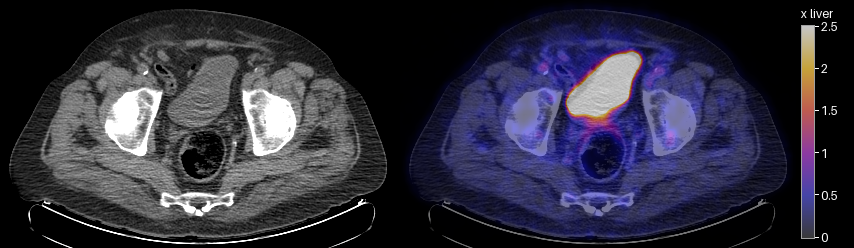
PET/CT with FDG, axial view; CT on the left, PET fused with CT on the right.
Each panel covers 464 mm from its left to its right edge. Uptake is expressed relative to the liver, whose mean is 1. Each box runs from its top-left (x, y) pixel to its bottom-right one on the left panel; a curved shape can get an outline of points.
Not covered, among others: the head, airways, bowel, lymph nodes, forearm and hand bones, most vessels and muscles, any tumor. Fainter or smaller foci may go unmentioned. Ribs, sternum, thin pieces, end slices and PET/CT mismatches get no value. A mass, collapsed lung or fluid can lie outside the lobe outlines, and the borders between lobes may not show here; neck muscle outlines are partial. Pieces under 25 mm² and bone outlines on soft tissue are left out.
The slice passes through the pelvis.
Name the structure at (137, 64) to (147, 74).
Right external iliac or femoral artery.
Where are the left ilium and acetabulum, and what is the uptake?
At (243, 89) to (295, 155); mean uptake 0.3 times the liver's.
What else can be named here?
Left gluteus medius: (275, 103) to (350, 173); mean uptake 0.2 times the liver's
Left external iliac or femoral vein: (242, 73) to (255, 88)
Right external iliac or femoral vein: (146, 74) to (155, 84)
Left iliopsoas: (258, 69) to (299, 93); mean uptake 0.3 times the liver's
Urinary bladder: (168, 56) to (237, 124); peak over 2.5 x liver, where the scale ends
Right ilium and acetabulum: (106, 88) to (160, 155); mean uptake 0.3 times the liver's
Left gluteus maximus: outline (337, 158) (348, 158) (346, 167) (328, 184) (272, 205) (256, 214) (241, 218) (233, 216) (231, 212) (234, 205) (258, 186) (273, 180) (302, 175); mean uptake 0.2 times the liver's
Right femur: (111, 103) to (136, 121)
Right gluteus medius: (50, 100) to (91, 160); mean uptake 0.3 times the liver's
Right iliopsoas: (100, 67) to (140, 88); mean uptake 0.3 times the liver's
Right gluteus minimus: (84, 108) to (115, 148); mean uptake 0.3 times the liver's
Sacrum: (161, 193) to (233, 215); mean uptake 0.3 times the liver's
Right gluteus maximus: (52, 157) to (161, 216); mean uptake 0.2 times the liver's
Left external iliac or femoral artery: (254, 67) to (264, 77)
Left gluteus minimus: outline (313, 95) (319, 100) (314, 129) (301, 147) (285, 154) (283, 151) (295, 136) (307, 101); mean uptake 0.2 times the liver's